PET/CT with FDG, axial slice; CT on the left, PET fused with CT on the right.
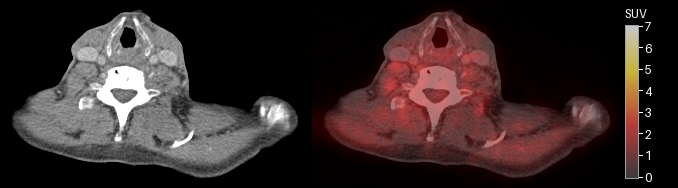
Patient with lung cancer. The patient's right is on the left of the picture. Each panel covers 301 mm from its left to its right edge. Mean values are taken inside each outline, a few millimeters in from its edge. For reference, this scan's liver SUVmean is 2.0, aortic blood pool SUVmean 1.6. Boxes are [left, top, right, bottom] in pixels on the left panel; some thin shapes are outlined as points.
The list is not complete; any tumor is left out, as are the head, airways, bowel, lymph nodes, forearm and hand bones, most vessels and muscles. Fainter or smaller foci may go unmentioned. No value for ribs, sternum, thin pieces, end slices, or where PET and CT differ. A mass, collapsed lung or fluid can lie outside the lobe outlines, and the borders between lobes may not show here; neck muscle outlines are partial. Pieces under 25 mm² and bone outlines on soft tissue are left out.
Level of the lower cervical spine.
Left deep back muscles (part), [128, 111, 153, 142], SUVmean 1.0. Right deep back muscles (part) [84, 108, 113, 137]: SUVmean 1.5. Left clavicle: [261, 108, 266, 114]. Left scapula: [268, 108, 282, 121]. The vertebrae (parts of three levels) are at [111, 66, 142, 77] and outline 109,71 129,78 142,77 144,89 159,91 130,109 120,139 115,139 120,131 120,120 114,106 101,101 96,88 89,88 91,83 105,85 and [80, 97, 91, 108], SUVmean 1.4.